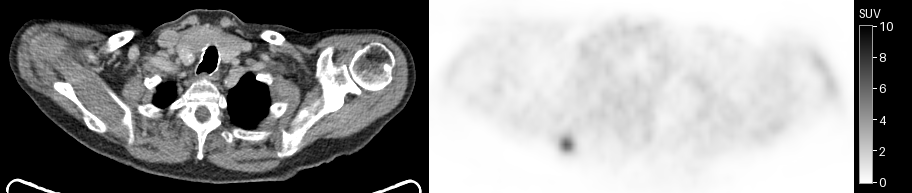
18F-FDG PET/CT, axial slice; left: CT; right: PET, darker meaning more uptake.
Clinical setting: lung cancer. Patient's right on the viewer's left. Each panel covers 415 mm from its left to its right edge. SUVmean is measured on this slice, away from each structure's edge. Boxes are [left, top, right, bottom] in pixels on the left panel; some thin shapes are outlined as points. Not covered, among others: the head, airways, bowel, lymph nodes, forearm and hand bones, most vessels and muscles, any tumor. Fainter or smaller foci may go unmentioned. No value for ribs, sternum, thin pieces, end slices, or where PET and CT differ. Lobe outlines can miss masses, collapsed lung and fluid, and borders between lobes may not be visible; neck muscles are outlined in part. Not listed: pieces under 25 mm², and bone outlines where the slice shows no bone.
Lower neck and top of the chest.
| Structure | Location | Uptake |
|---|---|---|
| left upper lobe | [228, 74, 268, 127] | SUVmean about 0.7 |
| right upper lobe | [154, 84, 174, 106] | - |
| left thyroid lobe | [204, 27, 236, 61] | SUVmean about 1.3 |
| right thyroid lobe | [178, 27, 203, 64] | SUVmean about 1.3 |
| left deep back muscles | [206, 131, 230, 155] | SUVmean about 1.1 |
| right deep back muscles | [164, 122, 196, 154] | SUVmean about 0.9 |
| left clavicle | [261, 31, 284, 44] | - |
| right clavicle | [107, 31, 134, 50] | SUVmean about 0.8 |
| left humerus | [349, 43, 394, 90] | SUVmean about 1.0 |
| left scapula | outline 329,47 332,64 336,67 344,65 361,91 348,92 342,105 312,125 302,141 282,158 278,146 280,127 314,95 318,93 307,109 322,103 319,101 323,86 317,75 318,61 | SUVmean about 1.1 |
| right scapula | outline 54,82 70,84 79,101 106,125 106,129 98,131 91,128 79,106 59,92 53,86 and outline 92,64 101,80 125,104 134,109 130,115 130,127 113,110 110,104 112,100 97,81 and [82, 49, 96, 62] | SUVmean about 1.1 |
| vertebrae (parts of three levels) | [186, 81, 219, 100] and outline 189,102 200,102 194,107 193,115 201,124 212,115 203,102 216,104 219,110 219,124 203,138 200,158 197,157 197,131 177,115 and [223, 131, 231, 141] | SUVmean about 1.5 |
| right ribs | [144, 76, 160, 89] and [170, 96, 185, 109] and [140, 105, 159, 117] | - |
| left ribs | [255, 74, 271, 84] and [219, 95, 226, 107] and [271, 104, 285, 117] and [235, 129, 268, 140] | - |
Focal uptake in the lower neck or upper chest, right of the midline, at [131, 137, 143, 150]: peak SUV 6.2 in this picture.